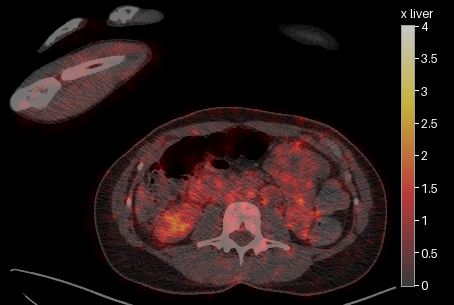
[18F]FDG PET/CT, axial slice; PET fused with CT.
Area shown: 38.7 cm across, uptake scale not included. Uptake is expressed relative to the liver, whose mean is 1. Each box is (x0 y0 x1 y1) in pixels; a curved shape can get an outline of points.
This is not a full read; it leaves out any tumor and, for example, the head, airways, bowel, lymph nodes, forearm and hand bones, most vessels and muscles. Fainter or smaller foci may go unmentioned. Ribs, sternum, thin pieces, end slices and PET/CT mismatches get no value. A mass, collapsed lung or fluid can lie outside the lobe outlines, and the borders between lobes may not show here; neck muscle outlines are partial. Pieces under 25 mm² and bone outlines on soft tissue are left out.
Abdomen.
| Structure | Location | Uptake |
|---|---|---|
| right kidney | (154 204 194 242) | mean uptake 1.5 times the liver's |
| liver | (135 183 148 222) | - |
| aorta | (241 188 256 199) | - |
| inferior vena cava | (217 189 233 199) | - |
| left deep back muscles | (245 249 305 282) | mean uptake 0.2 times the liver's |
| right deep back muscles | (174 249 236 282) | mean uptake 0.2 times the liver's |
| left psoas | (263 206 289 237) | mean uptake 0.2 times the liver's |
| right psoas | (194 204 221 237) | mean uptake 0.2 times the liver's |
| vertebra | outline 234,202 253,204 259,212 259,234 285,244 289,249 270,246 256,252 248,248 242,253 240,263 235,248 225,251 224,246 197,245 222,234 223,215 226,207 | mean uptake 0.7 times the liver's |
On PET there is increased uptake at (168 217 175 229), in or next to the right kidney (peak uptake 2.2 times the liver's mean).